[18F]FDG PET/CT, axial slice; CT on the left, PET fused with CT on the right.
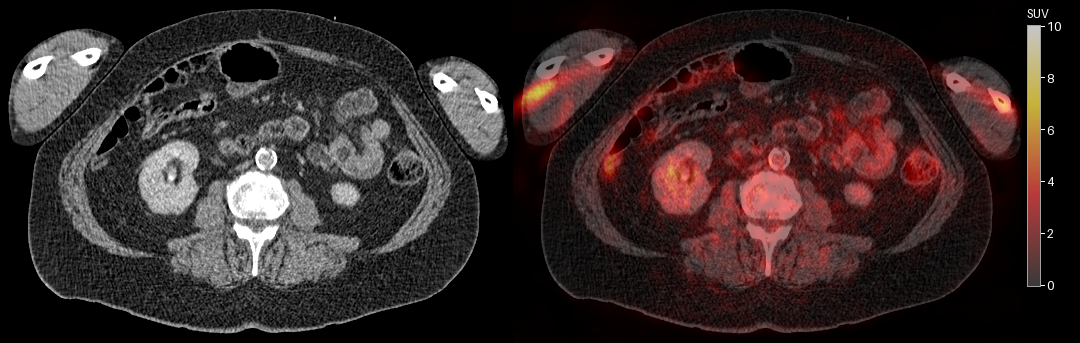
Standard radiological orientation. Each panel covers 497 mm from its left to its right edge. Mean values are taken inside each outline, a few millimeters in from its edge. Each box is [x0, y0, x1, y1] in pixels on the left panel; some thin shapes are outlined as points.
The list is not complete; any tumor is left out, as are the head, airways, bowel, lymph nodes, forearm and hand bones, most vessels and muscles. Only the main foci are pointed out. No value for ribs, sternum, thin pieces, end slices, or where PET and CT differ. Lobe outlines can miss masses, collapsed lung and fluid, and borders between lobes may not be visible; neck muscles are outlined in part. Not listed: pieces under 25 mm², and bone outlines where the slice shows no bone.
Abdominal level.
The left kidney is at [331, 184, 359, 204], SUVmean 2.7. The right kidney is at [138, 141, 197, 214], SUVmean 2.9. Aorta, [255, 148, 276, 169], SUVmean 2.6. Left deep back muscles [263, 239, 337, 284]: SUVmean 1.3. The right deep back muscles are at [177, 241, 250, 286], SUVmean 1.2. Left psoas [289, 182, 317, 227]: SUVmean 1.7. Right psoas, [194, 182, 224, 227], SUVmean 2.2. Vertebra, [228, 173, 287, 218] and outline 235,225 248,228 255,235 274,228 273,237 265,238 260,245 256,274 252,274 254,256 251,244 247,238 238,237, SUVmean 2.9.
Increased uptake in or close to the right kidney lies at [148, 159, 168, 194] and [172, 167, 186, 194]; highest among them: peak SUV 6.1 in this picture.
There is a focus of increased uptake in or next to an elbow, forearm or hand (peak SUV 7.7 in this picture), at [6, 79, 42, 105]. Focal uptake in or next to an elbow, forearm or hand, at [479, 96, 497, 112]: peak SUV 6.0 in this picture.
There is also increased uptake at [93, 153, 102, 174] (peak SUV 5.0 in this picture), outside the named organs.